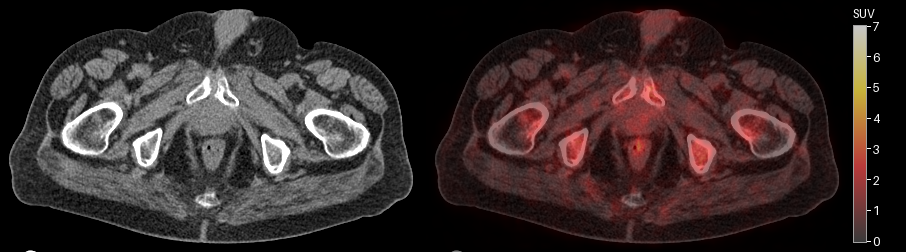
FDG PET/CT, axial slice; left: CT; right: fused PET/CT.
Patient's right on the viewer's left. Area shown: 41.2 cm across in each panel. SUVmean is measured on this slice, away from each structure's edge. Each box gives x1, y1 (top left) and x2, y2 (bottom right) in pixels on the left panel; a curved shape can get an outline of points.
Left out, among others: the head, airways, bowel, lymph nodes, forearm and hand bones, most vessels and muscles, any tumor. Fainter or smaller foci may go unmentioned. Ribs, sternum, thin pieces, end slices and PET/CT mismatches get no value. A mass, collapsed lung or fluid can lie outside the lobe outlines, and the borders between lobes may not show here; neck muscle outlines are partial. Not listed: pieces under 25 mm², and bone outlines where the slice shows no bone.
Pelvis.
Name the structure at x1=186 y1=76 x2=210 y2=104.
Right pubic bone, SUVmean 1.8.
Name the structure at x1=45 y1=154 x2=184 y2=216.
Right gluteus maximus, SUVmean 0.6.
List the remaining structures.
Coccyx or lowest sacrum: x1=199 y1=193 x2=214 y2=206
Right femur: x1=62 y1=101 x2=122 y2=154; SUVmean 1.0
Right ischium: x1=132 y1=128 x2=161 y2=166; SUVmean 2.1
Left ischium: x1=261 y1=135 x2=290 y2=173; SUVmean 2.4
Left iliopsoas: x1=305 y1=91 x2=326 y2=105
Right iliopsoas: x1=105 y1=80 x2=124 y2=99; SUVmean 0.8
Left femur: x1=304 y1=108 x2=368 y2=158; SUVmean 1.0
Left pubic bone: x1=214 y1=76 x2=239 y2=109; SUVmean 2.5
Left gluteus maximus: x1=225 y1=159 x2=378 y2=222; SUVmean 0.7